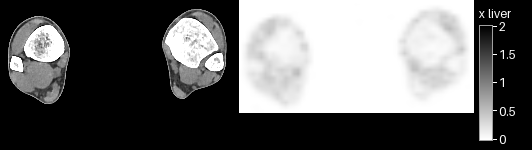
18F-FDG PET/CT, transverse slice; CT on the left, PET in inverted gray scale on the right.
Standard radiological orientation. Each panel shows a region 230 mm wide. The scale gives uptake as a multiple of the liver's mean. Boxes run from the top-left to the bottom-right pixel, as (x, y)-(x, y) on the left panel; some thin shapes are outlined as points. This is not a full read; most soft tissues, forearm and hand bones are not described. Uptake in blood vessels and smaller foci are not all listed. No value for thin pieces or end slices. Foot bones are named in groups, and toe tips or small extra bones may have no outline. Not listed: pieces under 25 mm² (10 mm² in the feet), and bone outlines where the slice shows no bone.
Lower legs.
On this slice:
- Left fibula: (205, 53)-(224, 71); about 0.1 x liver
- Right fibula: (10, 56)-(23, 72)
- Left tibia: (166, 18)-(218, 68); about 0.1 x liver
- Right tibia: (24, 24)-(64, 61); about 0.1 x liver